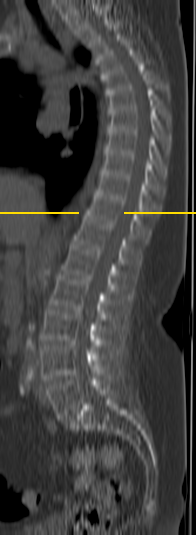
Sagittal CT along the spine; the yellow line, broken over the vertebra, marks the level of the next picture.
The line runs through the body of T11.
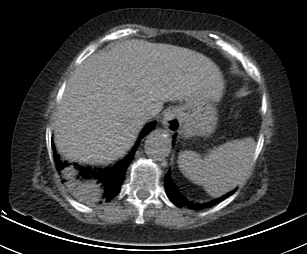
Axial CT, soft-tissue window.
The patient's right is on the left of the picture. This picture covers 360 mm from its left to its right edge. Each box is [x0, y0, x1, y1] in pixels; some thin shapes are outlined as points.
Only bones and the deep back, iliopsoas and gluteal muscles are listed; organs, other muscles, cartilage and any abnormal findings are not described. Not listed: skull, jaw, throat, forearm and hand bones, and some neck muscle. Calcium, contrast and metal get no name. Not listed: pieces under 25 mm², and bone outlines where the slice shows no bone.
Part of T10 at [136, 204, 145, 223]. T11: [128, 160, 161, 207]. Left rib 7: [240, 55, 259, 81]. Left rib 8 at [262, 96, 265, 113]. Left rib 9 at [254, 136, 263, 159]. Left rib 10 at [201, 195, 235, 216]. Left rib 11: [159, 189, 172, 205]. Right rib 7: [76, 50, 89, 63]. Right rib 8 at [57, 83, 64, 101]. Right rib 9: [46, 129, 51, 160]. Right rib 10 at [70, 200, 91, 212]. Right rib 11 at [118, 186, 128, 199]. The left paraspinal muscles are at [145, 208, 186, 226]. The right paraspinal muscles are at [100, 205, 135, 221].